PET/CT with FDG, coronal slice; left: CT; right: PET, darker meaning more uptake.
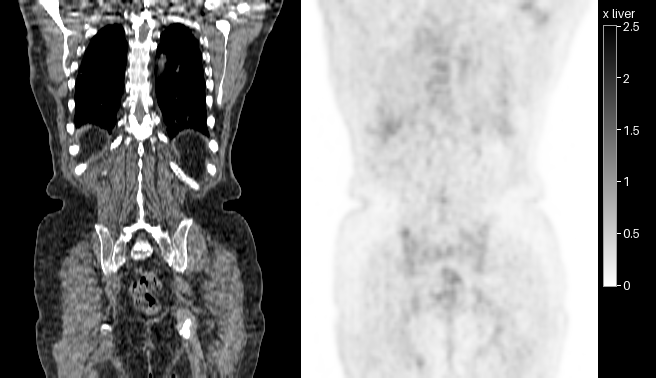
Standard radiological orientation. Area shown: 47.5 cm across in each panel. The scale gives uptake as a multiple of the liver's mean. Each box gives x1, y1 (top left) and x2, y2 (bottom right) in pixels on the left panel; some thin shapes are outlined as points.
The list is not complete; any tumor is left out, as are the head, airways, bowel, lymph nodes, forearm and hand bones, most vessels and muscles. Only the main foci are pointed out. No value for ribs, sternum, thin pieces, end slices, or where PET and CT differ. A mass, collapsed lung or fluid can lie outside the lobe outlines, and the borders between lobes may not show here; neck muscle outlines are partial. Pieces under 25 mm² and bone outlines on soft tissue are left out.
The plane lies in the back part of the trunk.
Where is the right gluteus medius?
At x1=91 y1=231 x2=98 y2=252.
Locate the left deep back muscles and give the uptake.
At x1=144 y1=147 x2=183 y2=227 and x1=151 y1=0 x2=167 y2=15; mean uptake 0.3 times the liver's.
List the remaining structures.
Sacrum: x1=153 y1=231 x2=172 y2=265 and x1=113 y1=234 x2=130 y2=271 and x1=131 y1=241 x2=151 y2=258; mean uptake 0.6 times the liver's
Right upper lobe: x1=86 y1=25 x2=126 y2=52; mean uptake 0.5 times the liver's
Right gluteus maximus: x1=55 y1=241 x2=111 y2=377; mean uptake 0.3 times the liver's
Right ribs: x1=86 y1=28 x2=95 y2=36 and x1=125 y1=28 x2=131 y2=33 and x1=129 y1=41 x2=131 y2=46 and x1=78 y1=47 x2=83 y2=55 and x1=71 y1=62 x2=76 y2=71 and x1=68 y1=81 x2=74 y2=90 and x1=127 y1=84 x2=128 y2=90 and x1=124 y1=97 x2=128 y2=108 and x1=68 y1=100 x2=73 y2=111 and x1=119 y1=116 x2=126 y2=124 and x1=67 y1=125 x2=72 y2=133 and x1=112 y1=137 x2=120 y2=149 and x1=69 y1=147 x2=77 y2=155 and x1=75 y1=166 x2=84 y2=174
Left scapula: outline 228,12 234,12 235,18 229,19 229,33 227,34 225,47 225,65 225,37 217,27 216,22 218,19 224,19 and x1=217 y1=69 x2=224 y2=102; mean uptake 0.3 times the liver's
Right ilium: x1=95 y1=225 x2=112 y2=274; mean uptake 0.7 times the liver's
Aorta: x1=158 y1=56 x2=164 y2=74
Left gluteus maximus: x1=203 y1=247 x2=244 y2=377; mean uptake 0.3 times the liver's
Left upper lobe: x1=160 y1=25 x2=202 y2=68; mean uptake 0.4 times the liver's
Left ribs: x1=165 y1=16 x2=182 y2=21 and x1=186 y1=22 x2=199 y2=30 and x1=154 y1=28 x2=158 y2=36 and x1=200 y1=37 x2=207 y2=46 and x1=203 y1=53 x2=209 y2=61 and x1=206 y1=69 x2=211 y2=74 and x1=207 y1=81 x2=212 y2=90 and x1=207 y1=97 x2=211 y2=108 and x1=150 y1=100 x2=151 y2=105 and x1=151 y1=112 x2=158 y2=124 and x1=208 y1=116 x2=213 y2=127 and x1=159 y1=134 x2=166 y2=140 and x1=210 y1=141 x2=216 y2=152 and outline 170,162 175,162 177,168 180,169 187,178 191,178 192,181 195,181 195,183 198,184 197,190 194,190 193,186 190,186 189,183 186,183 185,180 181,180 181,178 178,177 176,172 171,168 and x1=208 y1=166 x2=214 y2=174
Right deep back muscles: x1=97 y1=144 x2=137 y2=230 and x1=121 y1=0 x2=141 y2=15; mean uptake 0.3 times the liver's
Left humerus: x1=236 y1=3 x2=247 y2=11
Right scapula: outline 41,0 57,0 58,15 64,27 68,28 69,31 70,28 72,31 75,28 76,31 77,28 82,28 85,25 85,30 82,33 80,30 79,33 69,33 66,37 68,52 65,65 69,69 68,74 65,74 63,65 64,34 54,19 48,15 47,9 42,5; mean uptake 0.4 times the liver's
Left gluteus medius: x1=188 y1=225 x2=209 y2=265; mean uptake 0.2 times the liver's
Left ischium: x1=178 y1=319 x2=190 y2=340
Right ischium: x1=102 y1=325 x2=109 y2=330
Liver: x1=80 y1=128 x2=85 y2=130
Vertebrae (parts of 17 levels): x1=144 y1=0 x2=148 y2=5 and x1=141 y1=9 x2=150 y2=18 and x1=124 y1=12 x2=142 y2=24 and x1=148 y1=19 x2=161 y2=27 and x1=133 y1=25 x2=151 y2=46 and x1=130 y1=47 x2=148 y2=58 and x1=129 y1=59 x2=147 y2=71 and x1=128 y1=72 x2=147 y2=86 and x1=130 y1=87 x2=148 y2=99 and x1=130 y1=100 x2=134 y2=111 and x1=142 y1=100 x2=147 y2=111 and x1=125 y1=116 x2=153 y2=140 and x1=124 y1=137 x2=129 y2=143 and x1=151 y1=137 x2=156 y2=143 and x1=138 y1=144 x2=142 y2=155 and x1=138 y1=159 x2=142 y2=168 and x1=138 y1=172 x2=141 y2=180 and x1=137 y1=184 x2=141 y2=199 and x1=138 y1=200 x2=142 y2=211 and x1=138 y1=212 x2=143 y2=224 and x1=132 y1=225 x2=151 y2=230; mean uptake 0.8 times the liver's
Left clavicle: x1=205 y1=0 x2=227 y2=8; mean uptake 0.3 times the liver's
Left lower lobe: x1=155 y1=47 x2=207 y2=136; mean uptake 0.4 times the liver's
Right lower lobe: x1=75 y1=50 x2=126 y2=130; mean uptake 0.5 times the liver's
Left ilium: x1=172 y1=219 x2=191 y2=271; mean uptake 0.6 times the liver's